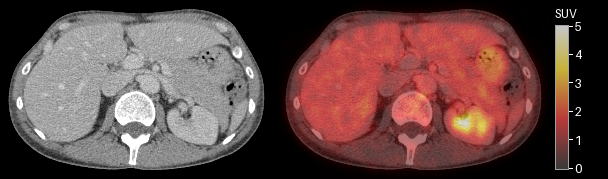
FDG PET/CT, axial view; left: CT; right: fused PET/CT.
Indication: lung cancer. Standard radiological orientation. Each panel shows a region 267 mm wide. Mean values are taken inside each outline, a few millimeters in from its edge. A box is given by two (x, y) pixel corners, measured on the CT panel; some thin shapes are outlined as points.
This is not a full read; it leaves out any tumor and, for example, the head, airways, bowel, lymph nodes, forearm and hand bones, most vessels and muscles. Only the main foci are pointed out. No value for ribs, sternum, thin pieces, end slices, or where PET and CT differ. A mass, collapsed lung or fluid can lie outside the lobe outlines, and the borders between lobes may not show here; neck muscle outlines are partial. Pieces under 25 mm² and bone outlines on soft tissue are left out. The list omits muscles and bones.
Abdomen.
[{"structure": "left kidney", "location": "(167, 106)-(218, 143)", "uptake": "SUVmean 2.7, above the liver"}, {"structure": "liver", "location": "(23, 21)-(221, 140)", "uptake": "SUVmean 1.7"}, {"structure": "pancreas", "location": "outline (148, 55) (192, 63) (198, 70) (199, 80) (218, 89) (223, 99) (208, 97) (199, 100) (188, 96) (171, 82) (168, 64) (151, 60)", "uptake": "SUVmean 1.8, similar to the liver"}, {"structure": "spleen", "location": "(230, 101)-(246, 129)"}, {"structure": "stomach", "location": "(196, 47)-(233, 85)", "uptake": "SUVmean 2.3, above the liver"}, {"structure": "aorta", "location": "(139, 75)-(159, 92)", "uptake": "SUVmean 1.6, similar to the liver"}, {"structure": "inferior vena cava", "location": "(100, 70)-(130, 96)", "uptake": "SUVmean 1.1, below the liver"}, {"structure": "portal and splenic vein", "location": "(122, 55)-(143, 69) and (160, 63)-(170, 76)"}]
On PET there is increased uptake at (179, 117)-(192, 128), in or next to the left kidney (peak above SUV 5, the top of the scale).